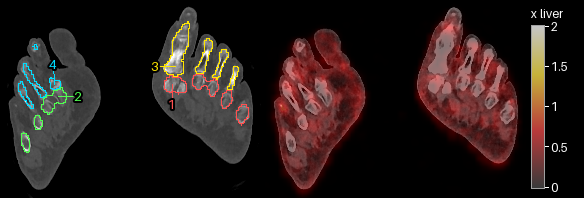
18F-FDG PET/CT, transverse slice (bone window); CT on the left, PET fused with CT on the right.
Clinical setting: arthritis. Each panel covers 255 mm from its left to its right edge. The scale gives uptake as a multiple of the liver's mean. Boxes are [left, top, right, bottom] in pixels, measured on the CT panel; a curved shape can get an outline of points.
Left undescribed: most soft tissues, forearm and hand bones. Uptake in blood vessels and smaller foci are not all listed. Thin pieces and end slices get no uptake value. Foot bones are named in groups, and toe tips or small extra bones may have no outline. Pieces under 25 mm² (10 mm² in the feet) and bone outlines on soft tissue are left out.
Ankle or foot level.
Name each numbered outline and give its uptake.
1: left metatarsal bones, mean uptake 0.2 times the liver's
2: right metatarsal bones, mean uptake 0.3 times the liver's
3: left toe bones, mean uptake 0.2 times the liver's
4: right toe bones